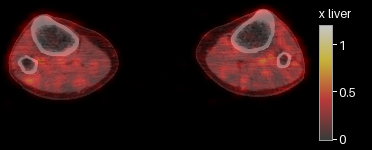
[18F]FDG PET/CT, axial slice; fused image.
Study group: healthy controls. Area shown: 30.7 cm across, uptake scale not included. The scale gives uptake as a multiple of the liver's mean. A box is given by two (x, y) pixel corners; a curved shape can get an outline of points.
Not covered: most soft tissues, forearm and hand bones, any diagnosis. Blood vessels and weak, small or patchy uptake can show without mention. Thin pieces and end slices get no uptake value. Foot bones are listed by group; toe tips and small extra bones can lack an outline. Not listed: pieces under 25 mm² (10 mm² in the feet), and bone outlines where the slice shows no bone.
The slice passes through the lower legs.
| Structure | Location | Uptake |
|---|---|---|
| left fibula | (276, 52)-(290, 68) | - |
| right fibula | (17, 55)-(37, 74) | mean uptake 0.1 times the liver's |
| left tibia | (231, 10)-(274, 53) | mean uptake 0.1 times the liver's |
| right tibia | (31, 15)-(78, 56) | mean uptake 0.1 times the liver's |